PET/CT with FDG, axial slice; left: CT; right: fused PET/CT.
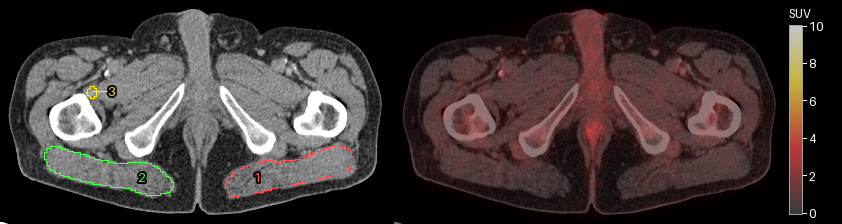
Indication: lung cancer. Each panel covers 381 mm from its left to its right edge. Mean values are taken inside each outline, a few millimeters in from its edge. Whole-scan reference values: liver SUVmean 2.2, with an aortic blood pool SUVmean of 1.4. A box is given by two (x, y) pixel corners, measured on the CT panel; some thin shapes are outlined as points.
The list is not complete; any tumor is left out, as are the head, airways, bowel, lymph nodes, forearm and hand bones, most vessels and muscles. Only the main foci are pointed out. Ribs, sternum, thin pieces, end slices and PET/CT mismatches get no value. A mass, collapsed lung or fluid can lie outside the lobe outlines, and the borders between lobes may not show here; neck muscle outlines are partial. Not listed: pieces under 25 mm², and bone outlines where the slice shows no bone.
The slice passes through the pelvis.
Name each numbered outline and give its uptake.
1: left gluteus maximus, SUVmean 0.6
2: right gluteus maximus, SUVmean 0.6
3: right iliopsoas
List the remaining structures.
Left inferior pubic (ischiopubic) ramus and ischium: outline (220, 86) (230, 92) (247, 116) (273, 134) (270, 150) (255, 153) (247, 145) (244, 132) (221, 99); SUVmean 1.2
Right inferior pubic (ischiopubic) ramus and ischium: outline (180, 85) (183, 85) (182, 98) (157, 131) (153, 147) (145, 155) (134, 155) (124, 139) (127, 132) (148, 122); SUVmean 1.2
Left femur: (294, 91)-(346, 136); SUVmean 1.1
Right femur: (49, 94)-(101, 140); SUVmean 1.2